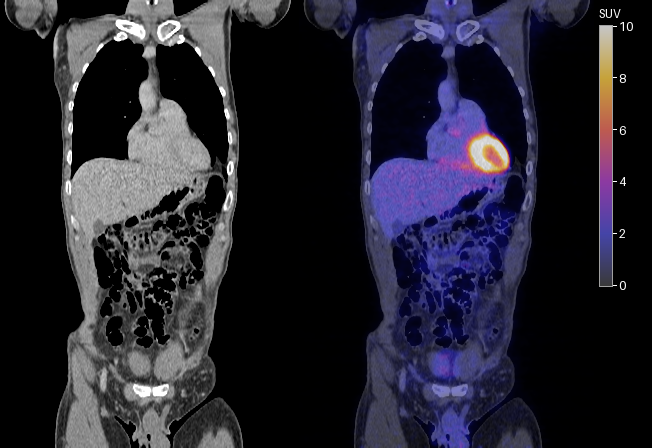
PET/CT with FDG, coronal slice; left: CT; right: fused PET/CT.
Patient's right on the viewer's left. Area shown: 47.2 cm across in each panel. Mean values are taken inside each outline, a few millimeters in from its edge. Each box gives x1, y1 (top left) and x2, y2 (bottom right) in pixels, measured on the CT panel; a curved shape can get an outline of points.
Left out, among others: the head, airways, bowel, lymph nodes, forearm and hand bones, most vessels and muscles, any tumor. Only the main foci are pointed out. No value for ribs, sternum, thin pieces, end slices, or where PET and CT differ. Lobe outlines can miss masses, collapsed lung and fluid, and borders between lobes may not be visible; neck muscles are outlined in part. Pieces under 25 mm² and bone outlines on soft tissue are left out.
The plane lies in the front part of the trunk.
| Structure | Location | Uptake |
|---|---|---|
| gallbladder | x1=93 y1=219 x2=106 y2=235 | SUVmean about 1.8 |
| liver | x1=71 y1=157 x2=191 y2=243 | SUVmean about 2.4 |
| left lower lobe | x1=211 y1=144 x2=226 y2=162 and x1=224 y1=172 x2=226 y2=177 | - |
| right lower lobe | x1=71 y1=133 x2=127 y2=175 | SUVmean about 0.4 |
| right middle lobe | x1=72 y1=114 x2=134 y2=151 | SUVmean about 0.4 |
| left upper lobe | x1=157 y1=43 x2=226 y2=158 | SUVmean about 0.3 |
| right upper lobe | x1=73 y1=39 x2=146 y2=121 | SUVmean about 0.3 |
| stomach | outline 192,176 201,176 205,180 205,188 199,196 183,203 177,211 169,211 165,215 157,216 150,220 137,220 136,216 157,204 161,197 166,195 173,187 185,180 189,180 | SUVmean about 1.6 |
| myocardium | x1=170 y1=135 x2=210 y2=170 | over SUV 10, where the scale ends |
| right atrium | x1=126 y1=118 x2=150 y2=156 | SUVmean about 1.8 |
| left ventricle | x1=182 y1=141 x2=207 y2=168 | SUVmean about 7.3 |
| right ventricle | x1=137 y1=114 x2=189 y2=170 | SUVmean about 2.8 |
| aorta | x1=138 y1=79 x2=154 y2=123 | SUVmean about 1.7 |
| right femoral artery | x1=100 y1=369 x2=105 y2=391 | - |
| portal and splenic vein | x1=123 y1=199 x2=127 y2=201 | - |
| pulmonary artery | x1=159 y1=97 x2=183 y2=115 | SUVmean about 1.8 |
| right iliopsoas | x1=78 y1=358 x2=95 y2=380 | - |
| left pubic bone near the pubic tubercle | x1=152 y1=384 x2=167 y2=396 | SUVmean about 1.3 |
| right pubic bone near the pubic tubercle | x1=133 y1=384 x2=149 y2=396 | SUVmean about 1.4 |
| left clavicle | x1=158 y1=21 x2=179 y2=40 | SUVmean about 1.3 |
| right clavicle | x1=116 y1=19 x2=144 y2=38 | SUVmean about 1.1 |
| right ribs | x1=114 y1=32 x2=126 y2=40 and x1=97 y1=43 x2=102 y2=51 and x1=82 y1=64 x2=87 y2=72 and x1=72 y1=82 x2=77 y2=91 and x1=68 y1=101 x2=72 y2=110 and x1=68 y1=124 x2=71 y2=132 and x1=68 y1=152 x2=71 y2=164 and x1=65 y1=180 x2=69 y2=192 and x1=71 y1=216 x2=72 y2=220 | - |
| left ribs | x1=178 y1=36 x2=183 y2=42 and x1=194 y1=47 x2=199 y2=55 and x1=208 y1=67 x2=213 y2=76 and x1=219 y1=88 x2=224 y2=96 and x1=225 y1=109 x2=228 y2=117 and x1=227 y1=133 x2=231 y2=143 and x1=227 y1=161 x2=232 y2=175 and x1=224 y1=191 x2=231 y2=207 | - |